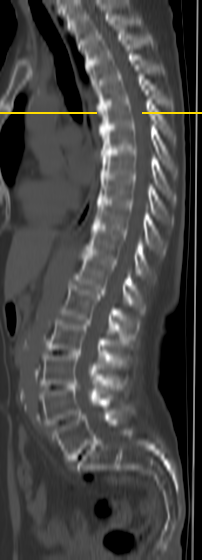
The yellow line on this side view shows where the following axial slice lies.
The line crosses the T6 vertebral body.
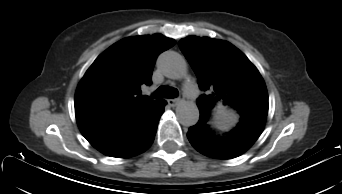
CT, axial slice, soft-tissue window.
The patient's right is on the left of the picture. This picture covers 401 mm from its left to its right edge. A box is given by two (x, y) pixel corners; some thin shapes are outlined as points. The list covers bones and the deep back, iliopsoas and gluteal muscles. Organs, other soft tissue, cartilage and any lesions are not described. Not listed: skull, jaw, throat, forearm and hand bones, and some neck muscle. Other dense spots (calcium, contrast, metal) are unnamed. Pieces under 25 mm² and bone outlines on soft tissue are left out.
On this slice:
- T6 vertebra: (158, 118)-(182, 145) and (146, 150)-(185, 164)
- Left 2nd rib: (213, 33)-(221, 37)
- Left 3rd rib: (246, 54)-(264, 74)
- Left 4th rib: (269, 95)-(274, 117)
- Left 5th rib: (258, 128)-(270, 144)
- Left 6th rib: (225, 155)-(249, 165)
- Right 3rd rib: (79, 57)-(94, 76)
- Right 4th rib: (69, 100)-(74, 121)
- Right 5th rib: (77, 134)-(89, 149)
- Right 6th rib: (103, 157)-(123, 163)
- Sternum: (162, 24)-(190, 38)
- Left scapula: (252, 124)-(293, 160)
- Right scapula: outline (50, 125) (55, 125) (58, 128) (64, 144) (68, 149) (77, 151) (85, 157) (95, 159) (96, 162) (66, 151) (62, 147) (58, 136) (46, 131)
- Left deep back muscles: (174, 159)-(201, 173)
- Right deep back muscles: (141, 159)-(166, 173)